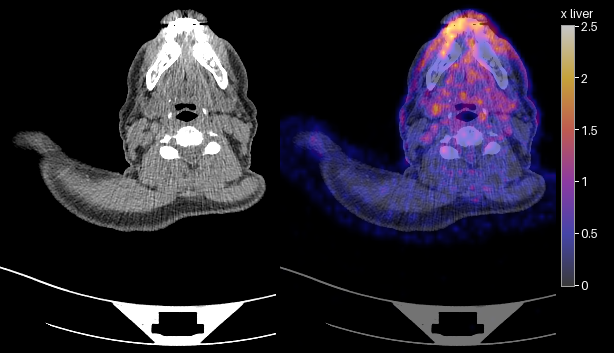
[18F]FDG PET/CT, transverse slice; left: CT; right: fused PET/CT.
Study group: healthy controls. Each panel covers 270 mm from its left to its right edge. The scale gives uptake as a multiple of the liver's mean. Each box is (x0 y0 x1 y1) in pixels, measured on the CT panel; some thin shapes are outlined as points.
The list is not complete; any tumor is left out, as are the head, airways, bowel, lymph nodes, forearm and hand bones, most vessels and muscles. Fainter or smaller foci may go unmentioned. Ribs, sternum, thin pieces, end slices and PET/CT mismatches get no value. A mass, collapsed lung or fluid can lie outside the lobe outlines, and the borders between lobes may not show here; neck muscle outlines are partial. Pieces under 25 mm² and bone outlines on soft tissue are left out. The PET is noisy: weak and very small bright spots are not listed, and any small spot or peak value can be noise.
Level of the middle cervical spine.
| Structure | Location | Uptake |
|---|---|---|
| cervical vertebra | (174 126 201 145) and (160 136 170 142) and (205 145 219 153) and (160 146 176 158) | mean uptake 0.6 times the liver's |
There is a focus of increased uptake at the level of the middle of the neck, over 4 cm in front of the spine, near the midline (peak uptake 2.2 times the liver's mean), at (161 14 207 56).